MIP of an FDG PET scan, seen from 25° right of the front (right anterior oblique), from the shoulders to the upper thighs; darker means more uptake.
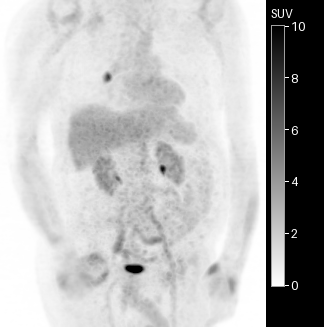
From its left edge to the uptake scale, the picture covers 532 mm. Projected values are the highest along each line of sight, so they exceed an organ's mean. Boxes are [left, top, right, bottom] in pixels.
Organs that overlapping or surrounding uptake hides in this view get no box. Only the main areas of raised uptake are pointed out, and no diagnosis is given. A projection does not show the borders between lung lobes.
| Structure | Location | Uptake |
|---|---|---|
| heart | [121, 70, 189, 114] | peak SUV 3.7 in this picture |
| liver | [66, 104, 180, 183] | projected value about SUV 3.1 |
| spleen | [154, 119, 199, 149] | projected value about SUV 2.2 |
| left kidney | [152, 139, 188, 191] | peak SUV 7.5 in this picture |
| right kidney | [90, 152, 127, 200] | peak SUV 6.1 in this picture |
| urinary bladder | [120, 263, 149, 278] | peak above SUV 10, the top of the scale |
There is a focus of increased uptake in the right lung field, in or next to the right middle lobe (peak SUV 7.7 in this picture), at [102, 71, 112, 83]. Focal uptake in or next to an elbow, forearm or hand, at [208, 265, 216, 273]: peak SUV 4.8 in this picture.
Further areas of uptake project over the abdomen or pelvis at [114, 235, 124, 252] and [147, 236, 162, 243]; brightest of these: peak SUV 5.3 in this picture.